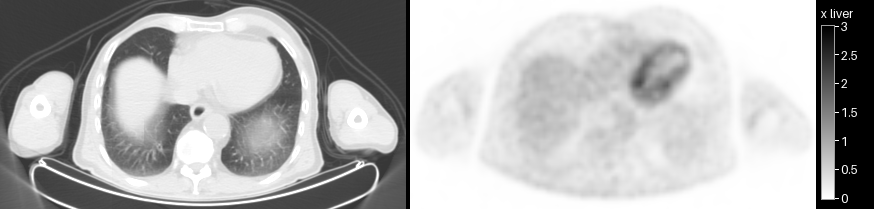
[18F]FDG PET/CT, axial slice (lung window); CT on the left, PET in inverted gray scale on the right.
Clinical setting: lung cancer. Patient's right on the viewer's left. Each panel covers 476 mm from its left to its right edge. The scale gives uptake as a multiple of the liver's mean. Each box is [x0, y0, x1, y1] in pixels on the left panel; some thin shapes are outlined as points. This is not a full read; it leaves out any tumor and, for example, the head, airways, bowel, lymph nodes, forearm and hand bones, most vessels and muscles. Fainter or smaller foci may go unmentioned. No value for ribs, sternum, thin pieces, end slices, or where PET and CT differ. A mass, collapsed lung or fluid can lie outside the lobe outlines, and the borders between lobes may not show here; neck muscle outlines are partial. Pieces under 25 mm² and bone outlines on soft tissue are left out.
Lower chest and upper abdomen.
On this slice:
Liver: [123, 64, 153, 113]
Left lower lobe: [221, 91, 300, 176]; mean uptake 0.3 times the liver's
Right lower lobe: [100, 76, 190, 176]; mean uptake 0.4 times the liver's
Right middle lobe: [106, 27, 176, 77]; mean uptake 0.3 times the liver's
Left upper lobe: [268, 37, 300, 91]
Myocardium: outline 254,42 264,43 275,51 278,59 275,78 266,94 258,101 245,107 231,107 218,96 214,79 231,55; mean uptake 1.3 times the liver's
Right atrium: [169, 55, 208, 90]; mean uptake 0.7 times the liver's
Left ventricle: [225, 48, 272, 97]; mean uptake 1.0 times the liver's
Right ventricle: [188, 35, 252, 79]; mean uptake 0.7 times the liver's
Aorta: [203, 114, 229, 137]; mean uptake 0.7 times the liver's
Inferior vena cava: [175, 88, 197, 103]
Left deep back muscles: [200, 177, 245, 192]; mean uptake 0.3 times the liver's
Right deep back muscles: [157, 176, 191, 192]; mean uptake 0.4 times the liver's
Left humerus: [348, 108, 366, 128]; mean uptake 0.2 times the liver's
Right humerus: [31, 95, 50, 116]; mean uptake 0.2 times the liver's
Sternum: [187, 19, 223, 31]
Vertebrae (parts of two levels): [189, 131, 200, 135] and [182, 133, 212, 163] and [182, 166, 190, 171] and [201, 166, 209, 171] and [181, 171, 210, 193]
Right ribs: [104, 43, 115, 60] and [97, 75, 102, 86] and [94, 96, 99, 108] and [95, 118, 99, 132] and [100, 146, 109, 163] and [126, 178, 146, 185]
Left ribs: [281, 40, 295, 57] and [301, 73, 307, 88] and [302, 101, 307, 113] and [299, 122, 303, 135] and [291, 146, 299, 161] and [260, 173, 280, 183]